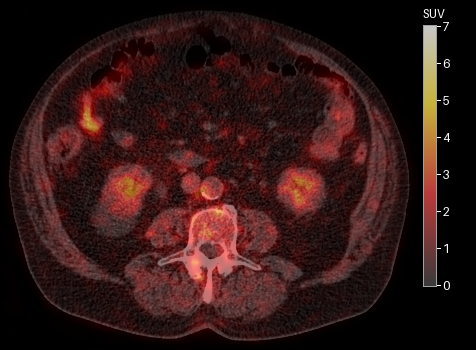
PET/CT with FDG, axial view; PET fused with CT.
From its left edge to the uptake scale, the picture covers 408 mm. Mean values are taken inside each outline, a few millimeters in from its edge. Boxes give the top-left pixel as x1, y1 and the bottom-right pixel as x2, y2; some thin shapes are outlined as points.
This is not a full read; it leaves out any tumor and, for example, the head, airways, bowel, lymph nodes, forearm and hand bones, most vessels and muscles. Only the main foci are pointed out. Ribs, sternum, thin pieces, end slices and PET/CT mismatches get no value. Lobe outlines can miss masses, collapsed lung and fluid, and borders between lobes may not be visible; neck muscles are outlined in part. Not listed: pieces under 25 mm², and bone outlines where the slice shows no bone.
Abdomen.
Left kidney, x1=277 y1=167 x2=324 y2=212, SUVmean 2.4. Right kidney x1=94 y1=164 x2=152 y2=234: SUVmean 1.6. Aorta, x1=200 y1=176 x2=222 y2=199, SUVmean 2.0. The inferior vena cava is at x1=182 y1=173 x2=199 y2=192, SUVmean 2.0. Left deep back muscles, x1=217 y1=269 x2=282 y2=317, SUVmean 0.9. Right deep back muscles x1=134 y1=267 x2=202 y2=312: SUVmean 1.0. Left psoas x1=243 y1=210 x2=275 y2=252: SUVmean 1.1. The right psoas is at x1=150 y1=207 x2=182 y2=245, SUVmean 1.4. Vertebrae (parts of two levels) outline 223,207 236,212 236,252 258,264 259,269 234,263 230,272 225,274 226,264 217,262 210,272 210,300 205,302 203,293 208,267 201,259 192,263 192,274 186,268 185,260 177,259 164,265 159,265 159,261 188,245 191,221 196,213 and x1=194 y1=260 x2=202 y2=271 and x1=217 y1=263 x2=225 y2=272: SUVmean 2.4.